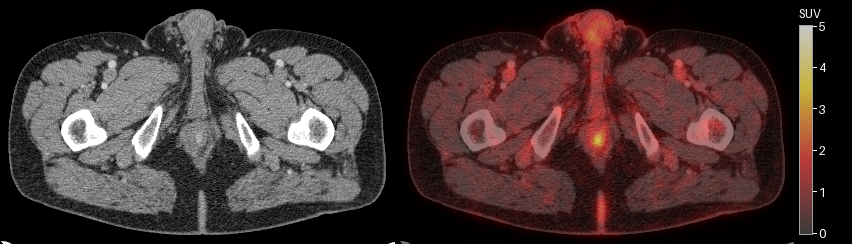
18F-FDG PET/CT, transverse slice; left: CT; right: fused PET/CT.
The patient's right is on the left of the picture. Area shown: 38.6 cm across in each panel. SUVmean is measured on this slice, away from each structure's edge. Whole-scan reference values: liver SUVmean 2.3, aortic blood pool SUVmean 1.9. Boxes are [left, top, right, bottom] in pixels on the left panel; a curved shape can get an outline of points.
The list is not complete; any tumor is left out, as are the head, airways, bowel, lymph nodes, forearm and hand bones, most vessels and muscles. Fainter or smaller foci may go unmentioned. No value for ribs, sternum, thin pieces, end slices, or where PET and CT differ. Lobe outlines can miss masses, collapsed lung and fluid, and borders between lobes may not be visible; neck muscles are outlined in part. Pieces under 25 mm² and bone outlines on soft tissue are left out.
Pelvic level.
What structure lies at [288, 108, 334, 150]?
Left femur, SUVmean about 1.0.
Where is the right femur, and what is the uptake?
At [61, 109, 106, 150]; SUVmean about 0.7.
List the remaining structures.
Left inferior pubic (ischiopubic) ramus and ischium: [236, 112, 259, 157]; SUVmean about 1.0
Right gluteus maximus: [49, 161, 173, 211]; SUVmean about 0.6
Left gluteus maximus: [229, 167, 355, 210]; SUVmean about 0.6
Right inferior pubic (ischiopubic) ramus and ischium: [133, 106, 162, 157]; SUVmean about 0.9